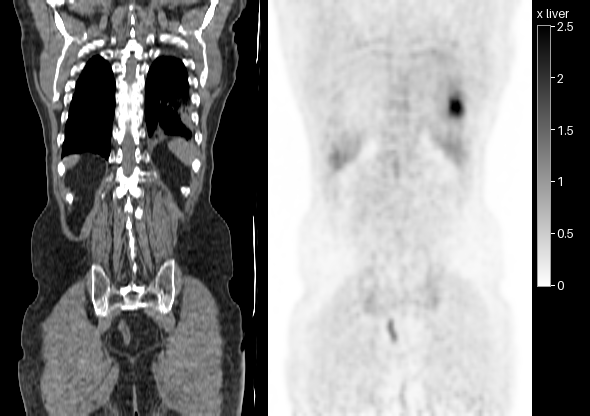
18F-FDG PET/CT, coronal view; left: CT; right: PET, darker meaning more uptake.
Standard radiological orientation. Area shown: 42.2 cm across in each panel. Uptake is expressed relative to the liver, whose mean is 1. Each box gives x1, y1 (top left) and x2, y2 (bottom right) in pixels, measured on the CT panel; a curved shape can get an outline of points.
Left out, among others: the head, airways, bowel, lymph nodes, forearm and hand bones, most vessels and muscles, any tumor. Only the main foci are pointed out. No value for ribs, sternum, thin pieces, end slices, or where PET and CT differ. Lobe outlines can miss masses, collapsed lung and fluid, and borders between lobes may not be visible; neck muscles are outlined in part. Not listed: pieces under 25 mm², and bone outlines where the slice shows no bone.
The plane lies in the back part of the trunk.
| Structure | Location | Uptake |
|---|---|---|
| liver | x1=66 y1=156 x2=78 y2=165 | - |
| left lower lobe | x1=144 y1=53 x2=190 y2=140 | mean uptake 0.5 times the liver's |
| right lower lobe | x1=62 y1=59 x2=113 y2=159 | mean uptake 0.4 times the liver's |
| right upper lobe | x1=86 y1=56 x2=99 y2=68 | - |
| spleen | x1=168 y1=138 x2=193 y2=165 | mean uptake 0.9 times the liver's |
| left deep back muscles | x1=133 y1=188 x2=172 y2=284 and x1=136 y1=13 x2=154 y2=43 | mean uptake 0.3 times the liver's |
| right deep back muscles | x1=91 y1=200 x2=130 y2=284 and x1=109 y1=16 x2=129 y2=46 | mean uptake 0.3 times the liver's |
| left gluteus maximus | x1=153 y1=278 x2=220 y2=415 | mean uptake 0.3 times the liver's |
| right gluteus maximus | x1=42 y1=282 x2=116 y2=415 | mean uptake 0.3 times the liver's |
| left gluteus medius | x1=177 y1=266 x2=184 y2=281 | - |
| left ilium | x1=155 y1=260 x2=174 y2=312 | mean uptake 0.6 times the liver's |
| right ilium | x1=92 y1=266 x2=109 y2=315 | mean uptake 0.5 times the liver's |
| sacrum | x1=103 y1=282 x2=161 y2=315 | mean uptake 0.4 times the liver's |
| right clavicle | x1=69 y1=0 x2=72 y2=2 | - |
| left scapula | outline 208,0 218,0 218,2 215,3 212,18 204,30 201,31 207,66 204,87 202,87 200,78 205,68 203,47 195,37 194,31 198,31 204,21 210,5 and x1=180 y1=28 x2=191 y2=33 | - |
| right scapula | outline 46,0 63,0 62,5 55,6 55,12 60,16 66,33 69,34 70,38 76,38 77,41 81,41 84,34 86,34 84,43 77,43 76,40 73,40 65,50 58,69 58,77 55,81 57,99 54,99 54,81 58,59 62,55 65,41 63,34 58,30 53,6 49,5 | - |
| vertebrae (parts of 16 levels) | x1=131 y1=16 x2=133 y2=24 and x1=131 y1=28 x2=134 y2=37 and x1=147 y1=34 x2=153 y2=43 and x1=111 y1=38 x2=115 y2=43 and x1=125 y1=41 x2=141 y2=49 and x1=113 y1=50 x2=129 y2=62 and x1=135 y1=50 x2=147 y2=58 and x1=121 y1=59 x2=124 y2=77 and x1=136 y1=66 x2=140 y2=80 and x1=119 y1=81 x2=140 y2=96 and x1=118 y1=97 x2=139 y2=115 and x1=118 y1=113 x2=138 y2=130 and x1=117 y1=131 x2=124 y2=143 and x1=133 y1=131 x2=138 y2=143 and x1=117 y1=150 x2=121 y2=162 and x1=135 y1=150 x2=140 y2=162 and x1=115 y1=166 x2=154 y2=196 and x1=113 y1=188 x2=119 y2=196 and x1=138 y1=188 x2=143 y2=196 and x1=125 y1=197 x2=132 y2=212 and x1=136 y1=210 x2=138 y2=215 and x1=139 y1=210 x2=141 y2=215 and x1=126 y1=216 x2=131 y2=227 and x1=129 y1=231 x2=132 y2=249 and x1=131 y1=250 x2=133 y2=259 and x1=133 y1=263 x2=135 y2=271 | mean uptake 0.5 times the liver's |
| right ribs | outline 94,41 102,41 102,46 96,46 95,49 89,49 88,52 84,52 83,55 78,55 80,50 83,50 84,47 90,47 91,44 94,43 and x1=101 y1=50 x2=112 y2=58 and x1=71 y1=63 x2=83 y2=74 and x1=113 y1=63 x2=120 y2=71 and x1=117 y1=75 x2=120 y2=90 and x1=65 y1=81 x2=74 y2=90 and x1=64 y1=94 x2=71 y2=105 and x1=116 y1=94 x2=119 y2=102 and x1=61 y1=113 x2=66 y2=124 and x1=113 y1=125 x2=117 y2=140 and x1=57 y1=134 x2=63 y2=146 and x1=109 y1=153 x2=115 y2=162 and x1=58 y1=163 x2=63 y2=174 and x1=67 y1=194 x2=72 y2=202 | - |
| left ribs | x1=161 y1=34 x2=187 y2=49 and x1=149 y1=50 x2=157 y2=55 and x1=183 y1=59 x2=193 y2=68 and x1=142 y1=63 x2=147 y2=71 and x1=139 y1=72 x2=143 y2=90 and x1=188 y1=78 x2=196 y2=87 and x1=192 y1=94 x2=198 y2=105 and x1=140 y1=94 x2=142 y2=102 and x1=192 y1=113 x2=197 y2=124 and x1=139 y1=113 x2=142 y2=118 and x1=139 y1=128 x2=143 y2=137 and x1=196 y1=134 x2=201 y2=143 and x1=143 y1=156 x2=148 y2=162 and x1=193 y1=160 x2=199 y2=171 and x1=182 y1=188 x2=189 y2=196 | - |
There is a focus of increased uptake in the chest, left of the midline, next to a left rib (peak above 2.5 times the liver's mean, the top of the scale), at x1=180 y1=94 x2=195 y2=115.